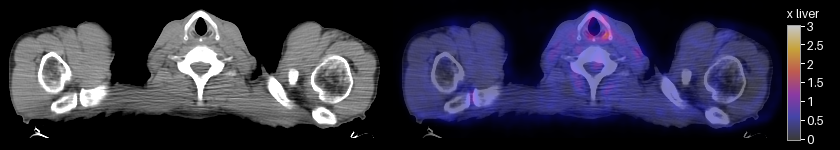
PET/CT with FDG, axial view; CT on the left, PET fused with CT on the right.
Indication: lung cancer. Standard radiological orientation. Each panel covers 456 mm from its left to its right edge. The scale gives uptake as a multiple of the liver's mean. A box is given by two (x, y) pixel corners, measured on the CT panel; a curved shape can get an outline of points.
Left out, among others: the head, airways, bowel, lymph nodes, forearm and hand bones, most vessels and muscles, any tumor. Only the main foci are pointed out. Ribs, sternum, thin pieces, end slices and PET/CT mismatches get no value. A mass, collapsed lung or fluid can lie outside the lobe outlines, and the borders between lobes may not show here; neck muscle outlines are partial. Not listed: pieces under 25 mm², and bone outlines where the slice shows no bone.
Lower neck.
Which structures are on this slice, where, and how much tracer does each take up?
| Structure | Location | Uptake |
|---|---|---|
| left deep back muscles (part) | (207, 81)-(226, 103) | mean uptake 0.7 times the liver's |
| right deep back muscles (part) | (169, 76)-(191, 101) | mean uptake 0.5 times the liver's |
| left clavicle | (269, 79)-(290, 106) | mean uptake 0.5 times the liver's |
| right clavicle | (80, 88)-(103, 105) | - |
| left humerus | (311, 55)-(352, 102) | mean uptake 0.3 times the liver's |
| right humerus | (38, 52)-(70, 94) | mean uptake 0.2 times the liver's |
| left scapula | (313, 106)-(334, 122) and (289, 71)-(296, 83) | mean uptake 0.4 times the liver's |
| right scapula | (52, 92)-(77, 112) | mean uptake 0.3 times the liver's |
| vertebra | outline (195, 48) (210, 50) (219, 61) (231, 58) (220, 71) (207, 79) (200, 99) (194, 79) (181, 71) (177, 62) (169, 57) (177, 56) (182, 60) (183, 56) | - |
There is a focus of increased uptake in the lower neck, left of the midline, in front of the spine (peak uptake 1.7 times the liver's mean), at (210, 32)-(217, 38).